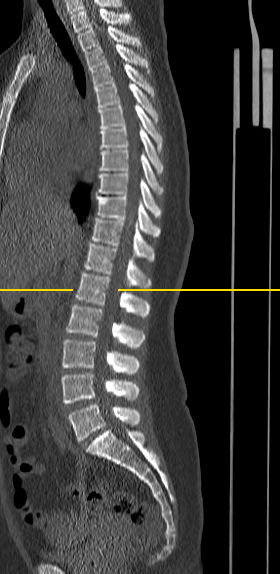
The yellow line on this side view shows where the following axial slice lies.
The slice is at L1.
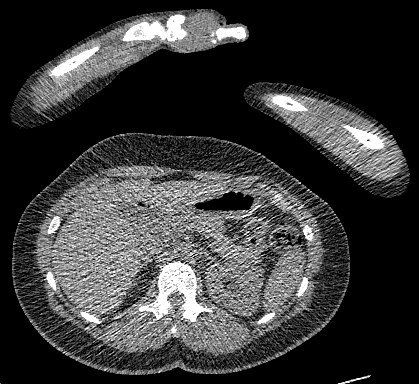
CT, axial slice, soft-tissue window.
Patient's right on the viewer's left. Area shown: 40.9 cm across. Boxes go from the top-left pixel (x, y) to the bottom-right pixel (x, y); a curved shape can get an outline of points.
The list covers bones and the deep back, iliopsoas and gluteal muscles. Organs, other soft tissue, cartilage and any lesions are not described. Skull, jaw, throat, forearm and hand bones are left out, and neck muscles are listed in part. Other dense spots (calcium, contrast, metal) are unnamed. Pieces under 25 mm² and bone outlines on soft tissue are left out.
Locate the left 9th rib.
At (304, 226) to (311, 239).
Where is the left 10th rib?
At (298, 278) to (306, 294).
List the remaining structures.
L1 vertebra: (140, 263) to (209, 320)
Right 10th rib: (47, 272) to (55, 288)
Left deep back muscles: (183, 315) to (244, 351)
Right 11th rib: (81, 312) to (99, 322)
Right psoas: (147, 286) to (153, 296)
Right 9th rib: (49, 216) to (59, 231)
Right deep back muscles: (107, 315) to (168, 348)
Left 11th rib: (259, 312) to (274, 322)